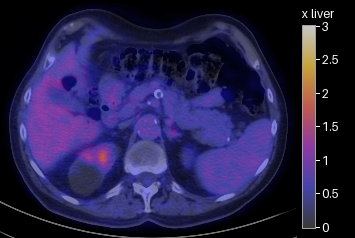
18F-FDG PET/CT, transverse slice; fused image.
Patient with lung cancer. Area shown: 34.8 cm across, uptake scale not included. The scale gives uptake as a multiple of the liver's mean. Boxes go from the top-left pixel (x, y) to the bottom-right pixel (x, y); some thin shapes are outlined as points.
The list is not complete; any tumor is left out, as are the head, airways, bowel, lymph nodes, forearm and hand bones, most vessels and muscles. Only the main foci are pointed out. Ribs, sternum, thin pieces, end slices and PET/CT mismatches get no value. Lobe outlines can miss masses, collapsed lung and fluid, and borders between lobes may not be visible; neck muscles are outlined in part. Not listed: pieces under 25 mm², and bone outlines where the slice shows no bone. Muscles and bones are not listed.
The slice passes through the abdomen.
Structures:
Left adrenal gland: (164, 127) to (181, 140)
Gallbladder: (46, 82) to (80, 109); mean uptake 0.6 times the liver's
Left kidney: (181, 151) to (190, 164)
Right kidney: (69, 143) to (118, 187)
Liver: (26, 34) to (102, 169) and (100, 75) to (112, 88); here 1.0 times the whole liver's mean
Pancreas: (163, 89) to (232, 146) and (130, 83) to (153, 104); mean uptake 0.6 times the liver's
Spleen: (196, 119) to (269, 193); mean uptake 0.7 times the liver's
Stomach: (104, 78) to (122, 91)
Aorta: (135, 116) to (159, 138); mean uptake 0.8 times the liver's
Inferior vena cava: (119, 121) to (129, 128)
Portal and splenic vein: (118, 103) to (134, 117)